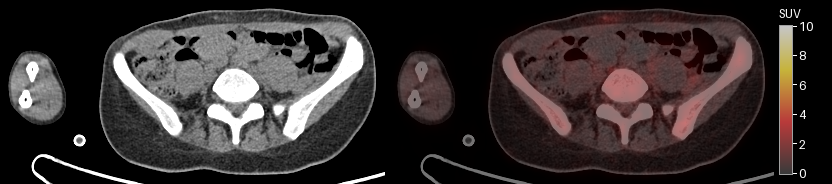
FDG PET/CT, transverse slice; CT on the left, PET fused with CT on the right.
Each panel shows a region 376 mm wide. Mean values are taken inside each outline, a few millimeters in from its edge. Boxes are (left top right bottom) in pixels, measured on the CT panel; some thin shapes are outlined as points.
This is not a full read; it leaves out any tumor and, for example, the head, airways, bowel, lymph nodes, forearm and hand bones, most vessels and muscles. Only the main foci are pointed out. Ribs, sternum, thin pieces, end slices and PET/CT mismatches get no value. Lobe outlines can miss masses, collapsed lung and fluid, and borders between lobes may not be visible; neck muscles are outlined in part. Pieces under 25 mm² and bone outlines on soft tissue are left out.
Level of the iliac crests.
Left iliac vein: (249 66 265 84). Right iliac vein: (209 68 216 80). Left deep back muscles, (243 121 280 151), SUVmean 0.5. Right deep back muscles (184 118 229 150): SUVmean 0.5. The left gluteus medius is at outline 347,78 351,78 351,84 342,99 310,124 307,120 318,101, SUVmean 0.6. The right gluteus medius is at (133 95 156 116). Left psoas, (257 57 296 88), SUVmean 0.7. Left iliacus: (297 81 320 97). The right psoas is at (175 61 211 93), SUVmean 0.7. Left ilium outline 350,34 356,37 363,50 360,69 312,108 300,135 288,138 284,128 291,107 323,87 336,73: SUVmean 1.4. The right ilium is at outline 118,51 141,86 174,111 181,125 177,135 165,129 149,103 119,78 113,67 113,56, SUVmean 1.3. Sacrum: (273 105 284 115). Vertebra (213 70 258 101) and outline 219,108 223,108 231,119 243,119 250,108 260,116 241,124 238,128 238,141 233,142 231,126 210,115: SUVmean 1.7.